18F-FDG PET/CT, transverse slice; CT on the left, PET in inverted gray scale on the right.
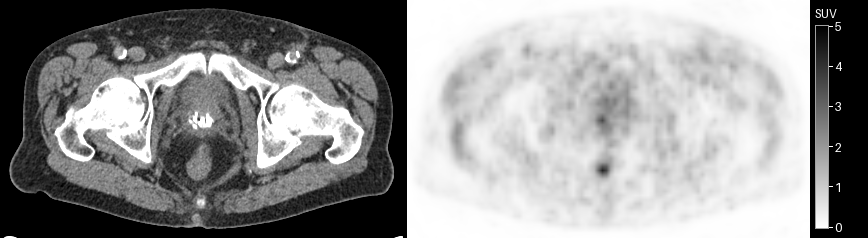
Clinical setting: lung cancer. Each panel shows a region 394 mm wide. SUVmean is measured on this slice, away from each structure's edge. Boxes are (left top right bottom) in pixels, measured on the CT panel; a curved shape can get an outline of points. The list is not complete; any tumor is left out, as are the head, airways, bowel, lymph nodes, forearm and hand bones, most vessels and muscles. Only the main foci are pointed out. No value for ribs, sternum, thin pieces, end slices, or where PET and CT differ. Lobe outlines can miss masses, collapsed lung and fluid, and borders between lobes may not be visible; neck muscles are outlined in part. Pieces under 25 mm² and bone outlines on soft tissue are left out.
The slice passes through the pelvis.
Urinary bladder, (180 75 228 101), peak SUV 2.6 in this picture. Left femoral artery at (286 51 299 64). Right femoral artery at (115 48 126 57). Left femoral vein: (267 52 283 68). Right femoral vein at (129 46 145 61). Left gluteus maximus, (221 165 343 211), SUVmean 0.6. The right gluteus maximus is at (55 158 177 210), SUVmean 0.7. The left iliopsoas is at (290 63 334 99), SUVmean 1.0. Right iliopsoas, (86 58 115 81), SUVmean 0.7. The left acetabulum, ischium and pubic bone are at outline 213,54 234,57 243,68 277,85 277,90 272,91 266,100 265,114 269,122 272,121 271,115 276,125 296,135 300,142 275,164 268,167 256,164 261,108 258,91 252,85 245,90 235,87 222,74 209,71, SUVmean 0.9. Right acetabulum, ischium and pubic bone outline 195,52 203,55 205,68 190,71 179,82 164,85 155,92 149,129 151,159 149,162 136,159 107,134 113,128 134,122 140,116 143,103 143,110 146,110 147,94 139,85 136,87 136,75 165,68 181,55: SUVmean 1.0. Coccyx or lowest sacrum at (196 198 205 207). The left femur is at (270 84 363 163), SUVmean 0.4. The right femur is at (55 77 144 160), SUVmean 0.4.